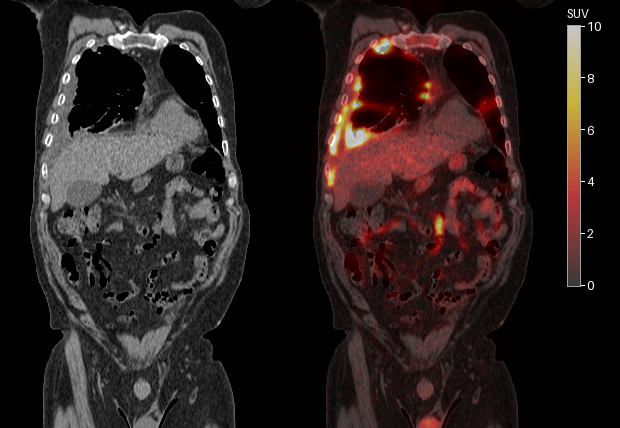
[18F]FDG PET/CT, coronal slice; left: CT; right: fused PET/CT.
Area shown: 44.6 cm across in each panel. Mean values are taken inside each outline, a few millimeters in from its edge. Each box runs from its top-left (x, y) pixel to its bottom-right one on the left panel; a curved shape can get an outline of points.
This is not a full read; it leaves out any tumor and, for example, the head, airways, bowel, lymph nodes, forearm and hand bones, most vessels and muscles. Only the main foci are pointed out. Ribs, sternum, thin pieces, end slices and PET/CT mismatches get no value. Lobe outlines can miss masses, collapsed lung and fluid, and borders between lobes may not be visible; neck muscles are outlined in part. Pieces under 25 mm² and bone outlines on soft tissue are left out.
The plane lies in the front part of the trunk.
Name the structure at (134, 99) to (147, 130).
Right atrium, SUVmean about 1.4, below the liver.
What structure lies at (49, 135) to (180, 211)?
Liver, SUVmean about 2.3 outside the focus.
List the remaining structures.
Right ventricle: (150, 98) to (197, 140); SUVmean about 1.1, below the liver
Portal and splenic vein: (111, 171) to (117, 172)
Gallbladder: (66, 180) to (100, 205); SUVmean about 0.9, well below the liver
Myocardium: (195, 126) to (197, 130)
Right ribs: (108, 38) to (112, 44) and (87, 39) to (94, 46) and (73, 56) to (79, 63) and (63, 73) to (69, 83) and (59, 94) to (64, 104) and (52, 115) to (58, 123) and (45, 135) to (51, 145) and (42, 163) to (46, 177) and (42, 193) to (45, 202)
Sternum: (121, 32) to (157, 48)
Left upper lobe: (161, 47) to (210, 106) and (201, 109) to (221, 149); SUVmean about 0.5, well below the liver
Stomach: (165, 150) to (182, 170) and (132, 175) to (150, 190); SUVmean about 2.6, similar to the liver
Left ribs: (164, 39) to (167, 44) and (179, 43) to (187, 50) and (195, 56) to (201, 65) and (205, 75) to (210, 83) and (212, 96) to (217, 106) and (217, 116) to (222, 127) and (222, 141) to (227, 155) and (230, 173) to (235, 181)
An area of increased uptake lies in the chest, right of the midline, next to the liver, covering (45, 73) to (99, 155); peak over SUV 10, where the scale ends. Focal uptake in the chest, right of the midline, at (85, 36) to (111, 55): peak over SUV 10, where the scale ends. There is a focus of increased uptake at the edge of the liver (peak over SUV 10, where the scale ends), at (44, 165) to (52, 187). Focal uptake in the chest, left of the midline, at (134, 81) to (149, 100): peak SUV 9.7 in this picture. There is a focus of increased uptake in the region below the hip bones, left of the midline (peak SUV 4.8 in this picture), at (142, 420) to (147, 427). A focus of increased uptake lies in the chest, near the midline, at (121, 51) to (130, 57); peak SUV 4.0 in this picture.
Further areas of uptake in the abdomen or pelvis: (151, 216) to (160, 237); peak SUV 9.3 in this picture.